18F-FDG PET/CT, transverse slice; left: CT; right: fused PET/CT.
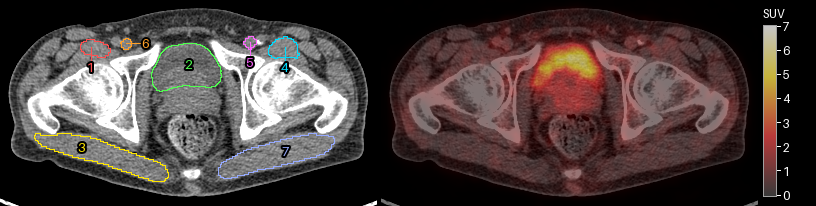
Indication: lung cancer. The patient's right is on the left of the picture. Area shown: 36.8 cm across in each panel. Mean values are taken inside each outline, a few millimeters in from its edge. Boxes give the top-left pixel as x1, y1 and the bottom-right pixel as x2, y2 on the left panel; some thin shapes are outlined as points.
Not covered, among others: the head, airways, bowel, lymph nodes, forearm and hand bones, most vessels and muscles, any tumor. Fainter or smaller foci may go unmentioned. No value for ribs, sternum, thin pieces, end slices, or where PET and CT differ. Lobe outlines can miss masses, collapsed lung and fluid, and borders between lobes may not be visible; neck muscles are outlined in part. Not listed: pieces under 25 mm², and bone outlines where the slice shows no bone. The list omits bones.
Pelvic level.
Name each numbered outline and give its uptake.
1: right iliopsoas, SUVmean 0.7
2: urinary bladder, peak SUV 6.0 in this picture
3: right gluteus maximus, SUVmean 0.5
4: left iliopsoas, SUVmean 0.8
5: left femoral vein
6: right femoral vein
7: left gluteus maximus, SUVmean 0.5
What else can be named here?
Left femoral artery: x1=257 y1=35 x2=265 y2=44
Right femoral artery: x1=111 y1=36 x2=120 y2=46
Increased uptake in or close to the urinary bladder lies at x1=159 y1=49 x2=213 y2=76; peak SUV 5.9 in this picture.